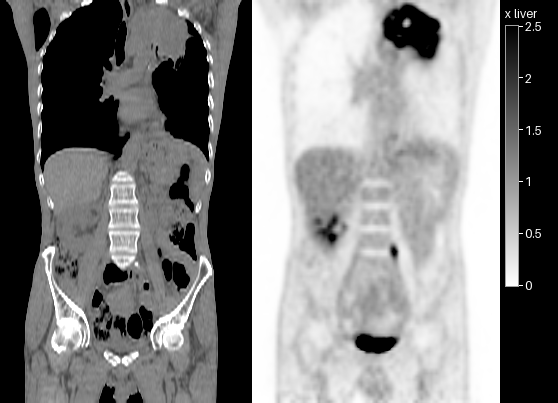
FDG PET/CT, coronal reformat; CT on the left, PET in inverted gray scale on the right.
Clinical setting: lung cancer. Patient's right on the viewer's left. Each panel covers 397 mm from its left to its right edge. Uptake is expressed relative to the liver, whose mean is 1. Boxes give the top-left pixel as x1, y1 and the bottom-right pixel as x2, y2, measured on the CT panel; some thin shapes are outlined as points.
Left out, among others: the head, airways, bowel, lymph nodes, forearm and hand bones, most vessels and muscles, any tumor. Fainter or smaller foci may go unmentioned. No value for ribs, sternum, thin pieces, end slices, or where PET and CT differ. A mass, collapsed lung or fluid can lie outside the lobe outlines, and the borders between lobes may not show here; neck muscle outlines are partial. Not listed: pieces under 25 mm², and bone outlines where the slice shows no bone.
The plane lies in the middle of the trunk.
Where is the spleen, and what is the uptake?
At x1=190 y1=150 x2=203 y2=199; about 0.8 x liver.
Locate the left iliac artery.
Outline 134,262 138,262 138,265 141,266 141,268 146,272 147,277 152,284 153,299 150,299 150,291 147,290 148,284 145,280 143,272 136,271 134,268.
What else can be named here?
Right iliac vein: x1=103 y1=253 x2=108 y2=261
Left ribs: x1=156 y1=0 x2=166 y2=2 and x1=179 y1=12 x2=188 y2=18 and x1=194 y1=22 x2=200 y2=33 and x1=203 y1=41 x2=210 y2=49 and x1=207 y1=56 x2=212 y2=65 and x1=208 y1=75 x2=213 y2=86 and x1=208 y1=97 x2=212 y2=108 and x1=208 y1=116 x2=213 y2=130 and x1=208 y1=144 x2=211 y2=158 and x1=206 y1=172 x2=209 y2=180
Heart muscle: x1=149 y1=112 x2=166 y2=133
Bladder: x1=103 y1=341 x2=142 y2=352; peak above the display maximum of 2.5 x liver
Right external iliac vein: x1=86 y1=297 x2=90 y2=308
Right iliac artery: outline 101,262 103,262 103,265 104,266 103,271 101,272 101,274 99,275 99,277 97,278 97,280 95,281 94,286 91,287 91,290 91,287 98,266 101,265
Lower lobe of the left lung: x1=160 y1=87 x2=208 y2=158; about 0.2 x liver
Left pubis: x1=122 y1=350 x2=138 y2=365
Right iliopsoas muscle: outline 102,209 105,209 107,216 105,246 86,302 83,308 78,308 73,300 69,299 60,290 56,283 54,272 59,278 70,278 71,281 76,280 81,256 87,244 92,240 and x1=55 y1=356 x2=67 y2=371; about 0.4 x liver
Middle lobe of the right lung: x1=57 y1=94 x2=116 y2=118; about 0.1 x liver
Left gluteus minimus: x1=192 y1=291 x2=203 y2=336; about 0.3 x liver
Upper lobe of the right lung: x1=42 y1=0 x2=120 y2=108; about 0.1 x liver
Right kidney: x1=59 y1=206 x2=83 y2=246; about 1.4 x liver
Left iliopsoas muscle: outline 140,212 144,212 146,224 152,237 152,246 168,293 181,294 182,291 186,290 193,278 193,283 188,293 171,311 167,312 167,315 158,315 150,278 148,277 145,250 142,246 and x1=174 y1=353 x2=186 y2=371; about 0.3 x liver
Stomach with its contents: x1=149 y1=141 x2=189 y2=168; about 1.0 x liver
Right gluteus minimus: x1=40 y1=281 x2=53 y2=333; about 0.3 x liver
Right femur: x1=51 y1=325 x2=81 y2=355; about 0.3 x liver
Left femur: x1=163 y1=331 x2=182 y2=349; about 0.1 x liver
Left iliac vein: x1=130 y1=262 x2=133 y2=268
IVC: x1=117 y1=128 x2=125 y2=136
Vertebrae (parts of five levels): x1=113 y1=172 x2=131 y2=180 and x1=109 y1=184 x2=136 y2=205 and x1=109 y1=209 x2=138 y2=227 and x1=109 y1=231 x2=138 y2=252 and x1=112 y1=256 x2=133 y2=265; about 0.7 x liver
Pancreas: x1=153 y1=169 x2=175 y2=183
Lower lobe of the right lung: x1=41 y1=106 x2=126 y2=168; about 0.2 x liver
Upper lobe of the left lung: x1=153 y1=25 x2=207 y2=96; about 0.3 x liver
Left adrenal: x1=141 y1=166 x2=146 y2=177
Aorta: x1=123 y1=134 x2=140 y2=171 and x1=126 y1=37 x2=140 y2=52; about 0.8 x liver
Right gluteus medius: x1=26 y1=262 x2=44 y2=340; about 0.3 x liver
Pulmonary artery: outline 144,53 146,53 147,61 139,80 135,80 134,83 128,83 127,86 122,87 122,90 116,90 115,93 106,93 106,87 109,86 112,75 119,75 120,72 128,72 129,69 133,69 138,56 143,56; about 0.8 x liver
Left gluteus medius: x1=202 y1=281 x2=213 y2=333; about 0.3 x liver
Right iliac bone and acetabulum: outline 48,247 53,247 54,250 53,258 51,259 53,280 59,290 63,291 65,296 83,312 89,328 89,346 82,346 83,337 73,327 59,327 56,324 54,300 43,258 44,250 47,250; about 0.5 x liver
Left external iliac vein: x1=150 y1=303 x2=156 y2=315
Right ribs: x1=82 y1=0 x2=91 y2=5 and x1=60 y1=12 x2=69 y2=21 and x1=49 y1=31 x2=54 y2=40 and x1=38 y1=66 x2=42 y2=74 and x1=38 y1=87 x2=41 y2=96 and x1=37 y1=103 x2=42 y2=115 and x1=38 y1=122 x2=41 y2=136 and x1=37 y1=150 x2=40 y2=161 and x1=40 y1=175 x2=43 y2=183
Left atrium: x1=119 y1=87 x2=155 y2=121; about 0.8 x liver
Liver: x1=44 y1=150 x2=108 y2=211; here 1.0 times the whole liver's mean
Left iliac bone and acetabulum: outline 200,256 205,256 209,262 211,274 199,287 188,312 188,318 182,327 171,327 161,346 158,349 153,349 150,343 150,334 154,325 164,316 170,316 171,312 178,308 192,290 200,268; about 0.5 x liver
Right pubis: x1=104 y1=350 x2=119 y2=365
On PET there is increased uptake at x1=69 y1=219 x2=83 y2=243, in or next to the right kidney (peak above the display maximum of 2.5 x liver).
An area of increased uptake lies in the chest, left of the midline, next to the upper lobe of the left lung, covering x1=130 y1=3 x2=188 y2=61; peak above the display maximum of 2.5 x liver.
There is also increased uptake at x1=139 y1=247 x2=144 y2=255 (peak above the display maximum of 2.5 x liver).